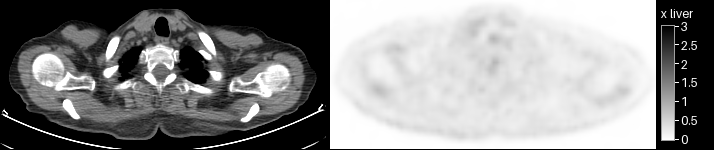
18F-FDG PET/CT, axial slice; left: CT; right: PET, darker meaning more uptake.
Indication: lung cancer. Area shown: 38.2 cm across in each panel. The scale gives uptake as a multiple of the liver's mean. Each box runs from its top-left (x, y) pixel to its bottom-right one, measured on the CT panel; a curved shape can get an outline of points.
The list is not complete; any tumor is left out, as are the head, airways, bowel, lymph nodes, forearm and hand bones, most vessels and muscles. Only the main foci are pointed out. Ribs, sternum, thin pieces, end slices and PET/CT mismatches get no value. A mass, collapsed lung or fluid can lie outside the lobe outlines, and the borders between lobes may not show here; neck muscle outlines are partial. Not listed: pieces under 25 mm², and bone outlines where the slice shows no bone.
Level of the thoracic inlet.
On this slice:
- Left upper lobe: (180, 47) to (207, 82)
- Right upper lobe: (120, 49) to (139, 77)
- Left thyroid lobe: (166, 16) to (175, 27)
- Right thyroid lobe: (149, 15) to (158, 25)
- Left deep back muscles: (163, 85) to (182, 108); mean uptake 0.4 times the liver's
- Right deep back muscles: (134, 82) to (154, 106); mean uptake 0.4 times the liver's
- Left clavicle: (200, 33) to (215, 54)
- Right clavicle: (106, 38) to (117, 58)
- Left humerus: (260, 63) to (289, 94); mean uptake 0.1 times the liver's
- Right humerus: (32, 53) to (65, 87); mean uptake 0.2 times the liver's
- Left scapula: (230, 74) to (269, 96) and (243, 104) to (259, 120); mean uptake 0.3 times the liver's
- Right scapula: (54, 72) to (94, 90) and (62, 99) to (78, 117); mean uptake 0.4 times the liver's
- Vertebrae (parts of three levels): (147, 45) to (172, 54) and (147, 56) to (173, 70) and (145, 74) to (173, 91) and (168, 75) to (174, 78) and (133, 83) to (140, 89) and (176, 84) to (185, 92)
- Right ribs: (102, 67) to (117, 77) and (117, 82) to (133, 88)
- Left ribs: (199, 51) to (209, 58) and (210, 72) to (223, 79) and (182, 79) to (211, 92)